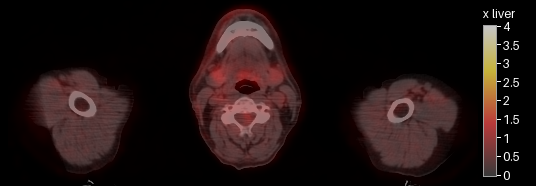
18F-FDG PET/CT, transverse slice; PET fused with CT.
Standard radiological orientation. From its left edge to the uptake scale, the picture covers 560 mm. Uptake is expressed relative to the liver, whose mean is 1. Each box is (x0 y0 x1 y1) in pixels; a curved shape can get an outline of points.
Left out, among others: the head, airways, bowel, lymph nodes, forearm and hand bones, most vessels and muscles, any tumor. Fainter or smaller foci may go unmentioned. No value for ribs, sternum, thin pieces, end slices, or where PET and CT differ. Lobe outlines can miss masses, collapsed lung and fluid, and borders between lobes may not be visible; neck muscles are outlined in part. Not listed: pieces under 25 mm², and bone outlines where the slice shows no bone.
Level of the middle cervical spine.
[{"structure": "left humerus", "location": "(387 99 413 122)", "uptake": "mean uptake 0.4 times the liver's"}, {"structure": "right humerus", "location": "(69 91 95 116)", "uptake": "mean uptake 0.3 times the liver's"}, {"structure": "cervical vertebra", "location": "(221 97 268 136)", "uptake": "mean uptake 0.7 times the liver's"}]